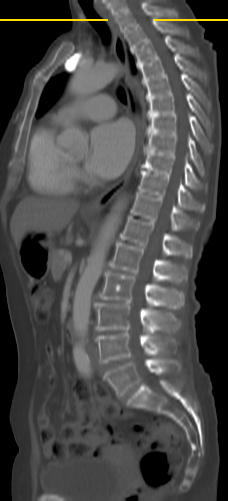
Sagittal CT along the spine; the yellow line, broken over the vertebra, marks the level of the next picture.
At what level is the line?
Level: T1.
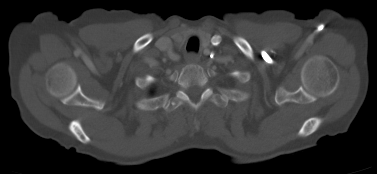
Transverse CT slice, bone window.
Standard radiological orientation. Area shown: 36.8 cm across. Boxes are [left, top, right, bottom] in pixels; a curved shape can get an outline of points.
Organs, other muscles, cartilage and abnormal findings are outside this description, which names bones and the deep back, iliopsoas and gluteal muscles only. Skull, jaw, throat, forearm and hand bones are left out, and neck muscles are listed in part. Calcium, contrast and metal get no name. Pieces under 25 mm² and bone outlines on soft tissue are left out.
Labeled structures:
- T1: [179, 64, 207, 86] and [192, 98, 205, 109]
- Part of T2: [165, 90, 193, 111] and [202, 89, 227, 106]
- Left rib 1: [231, 70, 250, 82]
- Left rib 2: [219, 89, 247, 100]
- Right rib 1: [136, 75, 155, 88] and [170, 73, 175, 79]
- Right rib 2: [137, 94, 168, 109]
- Left clavicle: [234, 36, 253, 61]
- Right clavicle: [132, 33, 153, 53]
- Left humerus: [300, 55, 339, 98]
- Right humerus: [46, 62, 79, 99]
- Left scapula: [275, 86, 317, 104] and [298, 117, 323, 136]
- Right scapula: [60, 85, 104, 110] and [67, 118, 89, 142]
- Left paraspinal muscles: [202, 104, 224, 131]
- Right paraspinal muscles: [165, 107, 190, 131]